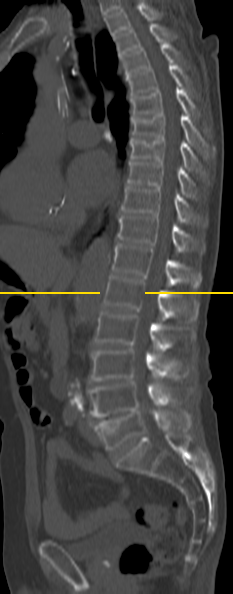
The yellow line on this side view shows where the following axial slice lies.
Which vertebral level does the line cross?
The line runs through the body of L1.
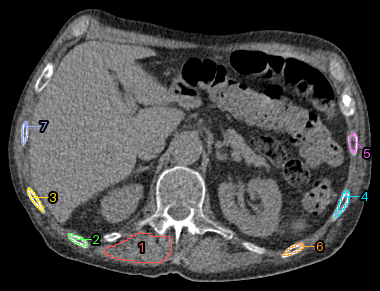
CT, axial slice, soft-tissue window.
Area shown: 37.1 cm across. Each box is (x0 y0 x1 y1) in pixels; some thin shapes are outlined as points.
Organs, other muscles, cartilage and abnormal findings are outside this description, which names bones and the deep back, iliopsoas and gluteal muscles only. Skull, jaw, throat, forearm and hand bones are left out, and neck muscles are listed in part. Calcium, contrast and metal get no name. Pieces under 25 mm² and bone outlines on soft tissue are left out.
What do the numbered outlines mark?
1: right deep back muscles
2: right 11th rib
3: right 10th rib
4: left 10th rib
5: left 9th rib
6: left 11th rib
7: right 9th rib
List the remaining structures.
L1 vertebra: (136 167 231 240)
Left 12th rib: (245 243 264 252)
Right 8th rib: (36 64 52 89)
Right 12th rib: (104 233 120 240)
Left deep back muscles: (184 235 249 269)